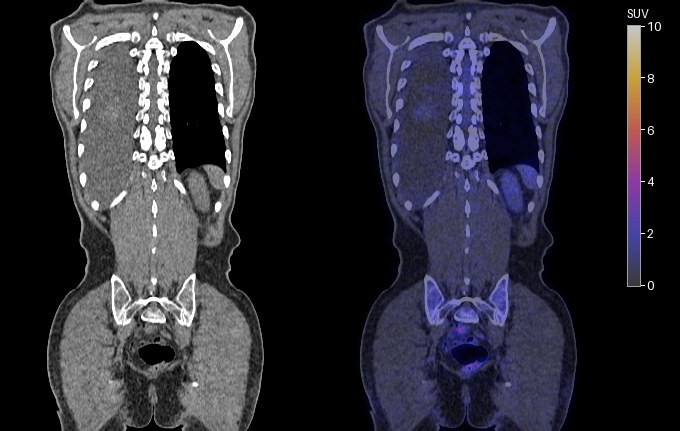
PET/CT with FDG, coronal slice; CT on the left, PET fused with CT on the right.
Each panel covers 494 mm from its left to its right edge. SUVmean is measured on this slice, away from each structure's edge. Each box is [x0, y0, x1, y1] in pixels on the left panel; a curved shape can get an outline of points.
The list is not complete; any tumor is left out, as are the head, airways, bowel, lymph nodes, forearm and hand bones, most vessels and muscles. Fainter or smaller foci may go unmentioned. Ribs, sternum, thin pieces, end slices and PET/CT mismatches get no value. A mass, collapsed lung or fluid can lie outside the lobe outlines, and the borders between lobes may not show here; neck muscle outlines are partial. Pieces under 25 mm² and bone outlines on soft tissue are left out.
The plane lies in the back part of the trunk.
Structures:
- Left kidney: [188, 171, 208, 209]; SUVmean 1.8
- Left lower lobe: [168, 41, 224, 171]; SUVmean 0.4
- Spleen: [204, 165, 223, 188]; SUVmean 1.7
- Left deep back muscles: [157, 176, 193, 295] and [157, 15, 175, 40]; SUVmean 0.7
- Right deep back muscles: [112, 167, 151, 297] and [131, 17, 151, 42]; SUVmean 0.6
- Left gluteus maximus: [183, 285, 247, 430]; SUVmean 0.5
- Right gluteus maximus: [63, 283, 121, 428]; SUVmean 0.5
- Left ilium: [176, 274, 194, 325]; SUVmean 1.8
- Left ischium: [192, 382, 196, 385]
- Right ilium: [111, 274, 130, 323]; SUVmean 1.7
- Sacrum: outline 151,296 166,298 177,305 181,309 182,323 178,321 172,312 164,308 155,299 152,299 137,308 127,323 123,325 124,309 139,298 146,300 and [141, 307, 164, 321]; SUVmean 1.4
- Left scapula: outline 239,17 242,21 241,27 237,35 227,45 232,73 232,108 230,115 228,115 226,111 230,102 230,66 224,47 220,42 213,42 209,32 214,39 226,39 230,35 236,19; SUVmean 1.1
- Right scapula: outline 64,26 68,26 70,35 79,45 88,45 90,41 95,39 92,46 85,46 78,54 74,96 78,112 77,117 75,117 73,111 73,73 77,52 66,38
- Vertebrae (parts of 15 levels): [153, 13, 157, 20] and [152, 26, 156, 35] and [133, 32, 139, 42] and [166, 32, 174, 42] and [145, 37, 161, 48] and [137, 51, 150, 61] and [156, 51, 168, 59] and [158, 60, 163, 74] and [144, 62, 147, 74] and [143, 82, 148, 96] and [157, 82, 163, 96] and [144, 99, 148, 111] and [158, 99, 164, 111] and [143, 114, 147, 123] and [159, 116, 161, 123] and [140, 127, 150, 149] and [155, 127, 164, 149] and [148, 152, 168, 168] and [138, 154, 146, 160] and [161, 171, 165, 179] and [142, 172, 144, 175] and [151, 178, 155, 190] and [152, 201, 156, 216] and [153, 225, 156, 235] and [152, 247, 154, 252] and [151, 277, 156, 284]; SUVmean 1.4
- Right ribs: outline 120,32 128,34 130,38 126,40 113,40 96,50 96,43 100,39 119,34 and [130, 49, 136, 55] and [88, 60, 95, 70] and [137, 60, 142, 72] and [139, 77, 143, 89] and [84, 79, 92, 91] and [139, 94, 143, 106] and [82, 99, 88, 111] and [136, 109, 142, 121] and [81, 120, 84, 132] and [134, 127, 139, 138] and [78, 144, 83, 156] and [133, 152, 138, 158] and [80, 172, 84, 186] and [111, 191, 125, 205] and [91, 201, 97, 209]
- Left ribs: [175, 32, 190, 40] and [199, 43, 213, 53] and [170, 47, 175, 55] and [163, 60, 168, 72] and [211, 64, 219, 74] and [162, 77, 166, 89] and [215, 84, 222, 95] and [164, 94, 168, 106] and [218, 105, 223, 117] and [164, 111, 169, 121] and [223, 127, 227, 138] and [165, 129, 170, 138] and [225, 150, 230, 162] and [168, 150, 173, 158] and [224, 176, 229, 186] and [173, 180, 183, 192] and [215, 202, 219, 211]